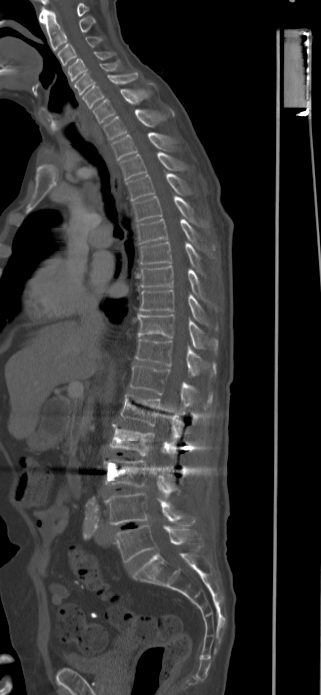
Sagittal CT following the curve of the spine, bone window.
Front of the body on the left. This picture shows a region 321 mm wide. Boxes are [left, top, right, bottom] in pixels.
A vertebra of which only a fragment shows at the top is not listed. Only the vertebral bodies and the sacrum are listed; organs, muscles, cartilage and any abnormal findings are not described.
Vertebral bodies, top to bottom:
- C1: [39, 7, 44, 23] (anterior arch)
- C2: [45, 9, 66, 50] (body and dens)
- C3: [59, 45, 75, 61]
- C4: [72, 60, 85, 72]
- C5: [76, 73, 91, 91]
- C6: [84, 87, 101, 104]
- C7: [95, 101, 113, 119]
- T1: [104, 118, 125, 138]
- T2: [113, 137, 135, 156]
- T3: [122, 157, 144, 177]
- T4: [128, 177, 152, 198]
- T5: [134, 198, 161, 219]
- T6: [139, 221, 166, 242]
- T7: [141, 243, 171, 263]
- T8: [141, 267, 172, 287]
- T9: [141, 291, 174, 311]
- T10: [140, 315, 174, 336]
- T11: [137, 340, 172, 364]
- T12: [131, 366, 167, 392]
- L1: [121, 395, 160, 424]
- L2: [113, 429, 151, 453]
- L3: [106, 460, 146, 486]
- L4: [107, 493, 146, 524]
- L5: [116, 525, 154, 560]
- Sacrum and coccyx: [133, 553, 224, 684]